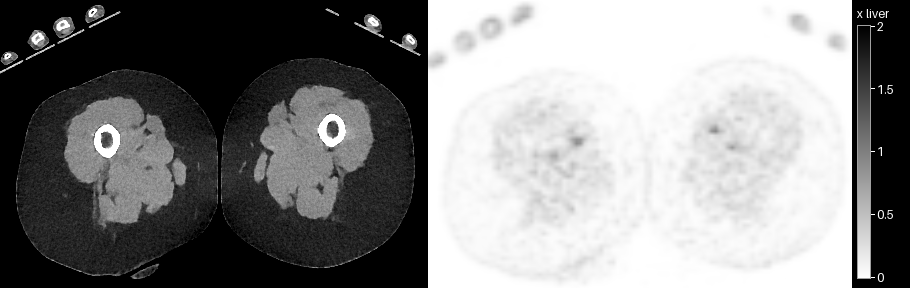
[18F]FDG PET/CT, axial slice; CT on the left, PET in inverted gray scale on the right.
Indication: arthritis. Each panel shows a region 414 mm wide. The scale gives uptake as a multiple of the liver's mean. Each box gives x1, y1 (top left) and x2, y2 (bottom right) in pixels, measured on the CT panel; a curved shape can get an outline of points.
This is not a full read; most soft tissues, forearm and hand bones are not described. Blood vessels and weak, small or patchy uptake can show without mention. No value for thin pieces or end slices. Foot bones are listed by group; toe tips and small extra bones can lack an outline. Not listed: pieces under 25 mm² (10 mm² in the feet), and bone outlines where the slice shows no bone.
Thighs.
Left femur, x1=319 y1=113 x2=345 y2=145, about 0.2 x liver. The right femur is at x1=93 y1=122 x2=120 y2=156, about 0.2 x liver.